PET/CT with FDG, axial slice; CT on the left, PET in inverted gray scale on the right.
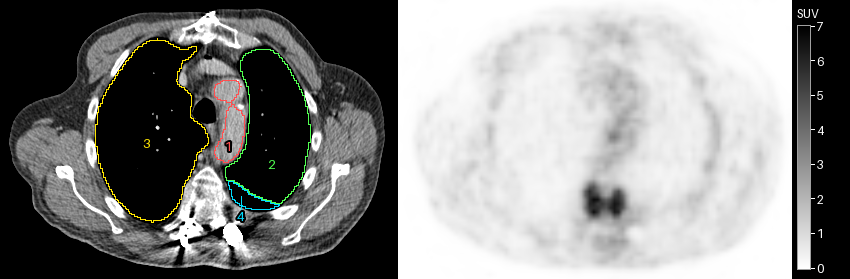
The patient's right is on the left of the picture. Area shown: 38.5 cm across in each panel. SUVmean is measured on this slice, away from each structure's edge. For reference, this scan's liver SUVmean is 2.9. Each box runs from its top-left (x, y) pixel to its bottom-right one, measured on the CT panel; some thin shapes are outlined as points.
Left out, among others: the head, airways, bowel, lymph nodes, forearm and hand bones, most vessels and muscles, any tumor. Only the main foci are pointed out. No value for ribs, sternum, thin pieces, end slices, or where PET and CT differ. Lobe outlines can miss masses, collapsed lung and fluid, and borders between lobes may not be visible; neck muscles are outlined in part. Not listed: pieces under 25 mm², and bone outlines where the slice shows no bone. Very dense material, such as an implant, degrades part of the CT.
Chest.
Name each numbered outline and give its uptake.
1: aorta, mean SUV 1.9, below the liver
2: upper lobe of the left lung, mean SUV 0.5, well below the liver
3: upper lobe of the right lung, mean SUV 0.5, well below the liver
4: lower lobe of the left lung
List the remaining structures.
Left scapula: outline (334, 164) (347, 164) (347, 173) (337, 178) (332, 195) (306, 221) (299, 239) (285, 243) (284, 239) (293, 234) (330, 193) (331, 169)
Right scapula: outline (65, 165) (72, 169) (75, 189) (79, 195) (91, 206) (105, 213) (121, 230) (119, 232) (114, 232) (103, 215) (81, 201) (68, 179) (57, 175) (56, 168)
Sternum: (181, 14) to (238, 46)
Vertebrae (parts of two levels): (185, 167) to (221, 198) and (187, 186) to (227, 236) and (180, 213) to (188, 219); no mean, as the focus overlaps it
Right ribs: (111, 50) to (127, 76) and (88, 98) to (97, 120) and (86, 141) to (96, 166) and (106, 198) to (124, 217) and (166, 217) to (180, 229)
Left ribs: (305, 92) to (316, 112) and (311, 133) to (319, 149) and (303, 169) to (314, 188) and (271, 206) to (296, 219)
There is a focus of increased uptake at the edge of the spine (SUV up to 6.6 here), at (187, 186) to (226, 216).